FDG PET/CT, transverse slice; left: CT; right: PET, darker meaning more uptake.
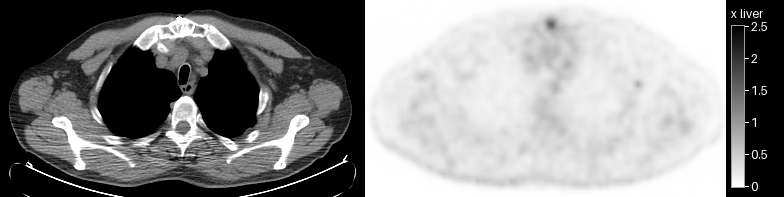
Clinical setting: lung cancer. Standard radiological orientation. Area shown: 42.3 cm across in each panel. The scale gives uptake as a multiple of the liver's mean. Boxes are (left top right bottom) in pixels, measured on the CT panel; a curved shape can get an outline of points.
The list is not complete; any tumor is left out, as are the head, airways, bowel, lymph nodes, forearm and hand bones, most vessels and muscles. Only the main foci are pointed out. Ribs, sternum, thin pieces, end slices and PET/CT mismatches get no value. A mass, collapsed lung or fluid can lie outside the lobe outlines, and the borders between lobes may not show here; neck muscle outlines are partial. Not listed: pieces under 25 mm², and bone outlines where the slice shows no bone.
Chest.
Structures:
- Upper lobe of the left lung: (195 51 258 137); about 0.2 x liver
- Upper lobe of the right lung: (99 51 181 137); about 0.2 x liver
- Left paraspinal muscles: (187 140 211 162); about 0.3 x liver
- Right paraspinal muscles: (150 139 178 162); about 0.3 x liver
- Right clavicle: (156 42 166 50)
- Left scapula: outline 297,114 306,115 309,122 295,133 285,166 275,167 281,155 281,150 275,145 256,147 233,156 244,148 277,139 286,132 291,119; about 0.4 x liver
- Right scapula: outline 56,116 68,118 80,136 111,147 127,159 102,148 87,147 79,152 84,166 76,168 75,156 66,132 52,122; about 0.4 x liver
- Sternum: (158 17 207 39)
- Vertebrae (parts of two levels): (176 97 195 109) and outline 177,105 187,110 193,109 195,125 208,136 206,139 192,139 182,155 177,143 166,135 173,131 183,136 191,128 185,119 179,120 172,127 172,112
- Right ribs: (134 41 148 50) and (97 66 109 89) and (93 109 101 123) and (105 136 121 143)
- Left ribs: (257 91 267 114) and (197 115 204 125) and (246 131 257 141) and (219 136 235 149)